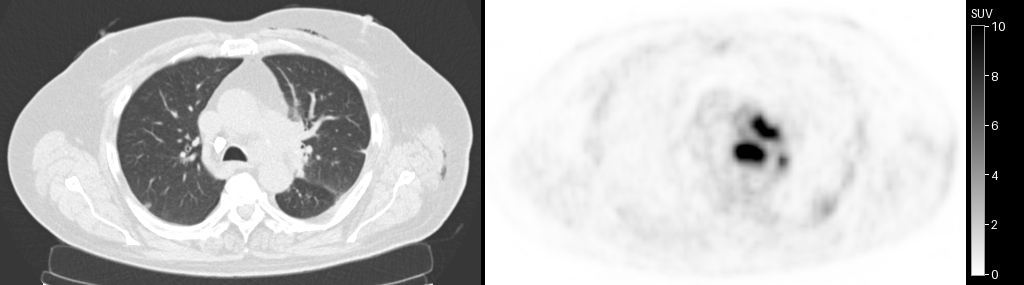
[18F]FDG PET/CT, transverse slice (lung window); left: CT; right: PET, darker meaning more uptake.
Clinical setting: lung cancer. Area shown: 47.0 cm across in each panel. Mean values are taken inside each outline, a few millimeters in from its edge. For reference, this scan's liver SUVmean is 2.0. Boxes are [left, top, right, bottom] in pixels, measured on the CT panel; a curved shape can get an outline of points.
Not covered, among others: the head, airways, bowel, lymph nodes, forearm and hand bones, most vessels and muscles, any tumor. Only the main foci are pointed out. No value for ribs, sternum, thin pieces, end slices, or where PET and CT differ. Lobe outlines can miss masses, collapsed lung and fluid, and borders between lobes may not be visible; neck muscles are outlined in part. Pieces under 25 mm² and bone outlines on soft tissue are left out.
The slice passes through the chest.
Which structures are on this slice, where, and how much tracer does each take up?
Left lower lobe, [276, 177, 339, 219], SUVmean 0.6, well below the liver. Left upper lobe [262, 54, 370, 196]: SUVmean 0.5, well below the liver. The right upper lobe is at [117, 57, 242, 225], SUVmean 0.5, well below the liver. Aorta, [217, 89, 258, 131] and [259, 158, 290, 191], SUVmean 1.4, below the liver. Pulmonary artery, [262, 117, 293, 153], overlapped by the focus. Left deep back muscles [251, 228, 290, 251]: SUVmean 0.7. Right deep back muscles, [203, 229, 241, 253], SUVmean 0.7. The left scapula is at outline 404,171 413,173 413,178 408,183 401,184 391,204 380,215 364,224 358,230 354,240 349,240 362,223 380,212 391,201 394,187. Right scapula: outline 73,176 77,178 94,212 112,224 117,224 136,243 127,243 125,235 118,228 111,228 110,224 92,213 88,202 79,191 67,187 65,181. Sternum at [222, 39, 255, 54]. The vertebrae (parts of two levels) are at [226, 174, 261, 203] and [228, 204, 239, 219] and [253, 206, 262, 217] and [233, 217, 261, 240] and [266, 220, 281, 231] and [213, 223, 227, 236]. The right ribs are at [170, 52, 184, 62] and [114, 87, 130, 116] and [108, 144, 118, 182] and outline 223,195 228,209 203,238 162,236 146,227 129,205 132,203 148,217 171,228 192,228 218,210. Left ribs: [345, 66, 366, 90] and [371, 115, 381, 146] and outline 368,174 369,182 353,207 327,228 288,232 261,205 265,197 274,209 293,220 324,224 336,216.
A focus of increased uptake lies at the edge of the pulmonary artery, at [245, 111, 299, 166]; peak above SUV 10, the top of the scale. A focus of increased uptake lies in the chest, left of the midline, next to the left upper lobe and the aorta, at [290, 150, 304, 172]; peak SUV 7.3 in this picture.